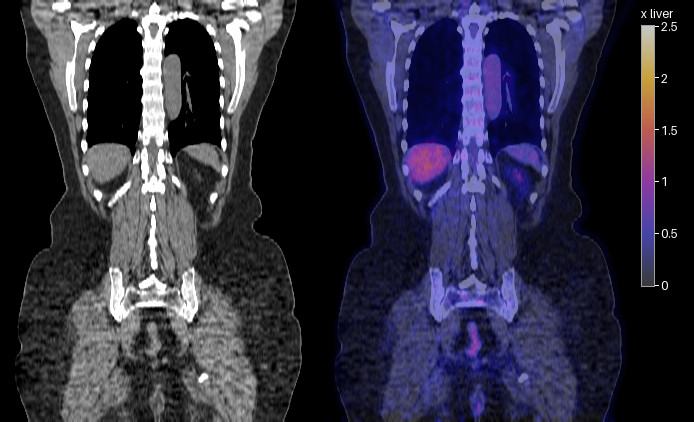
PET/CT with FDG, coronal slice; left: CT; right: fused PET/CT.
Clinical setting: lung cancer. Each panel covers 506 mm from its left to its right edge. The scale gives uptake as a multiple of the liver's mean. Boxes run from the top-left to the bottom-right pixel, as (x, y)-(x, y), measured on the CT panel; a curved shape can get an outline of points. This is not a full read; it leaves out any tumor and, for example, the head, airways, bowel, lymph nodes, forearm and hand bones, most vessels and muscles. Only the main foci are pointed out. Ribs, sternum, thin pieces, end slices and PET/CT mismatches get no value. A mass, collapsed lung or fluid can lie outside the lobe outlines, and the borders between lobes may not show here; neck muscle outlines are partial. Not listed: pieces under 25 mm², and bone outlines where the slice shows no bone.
The plane lies in the back part of the trunk.
Outlined structures:
- Liver: (88, 144)-(130, 183); mean uptake on this slice 1.1 times the whole liver's mean
- Left lower lobe: (169, 59)-(220, 155) and (165, 47)-(171, 55); mean uptake 0.3 times the liver's
- Right lower lobe: (87, 56)-(141, 152); mean uptake 0.3 times the liver's
- Left upper lobe: (166, 19)-(218, 71); mean uptake 0.2 times the liver's
- Right upper lobe: (89, 19)-(141, 74); mean uptake 0.2 times the liver's
- Spleen: (185, 144)-(219, 171); mean uptake 0.6 times the liver's
- Aorta: (163, 53)-(181, 118); mean uptake 0.7 times the liver's
- Left deep back muscles: (157, 184)-(194, 283) and (159, 0)-(174, 15); mean uptake 0.3 times the liver's
- Right deep back muscles: (111, 181)-(149, 280) and (133, 0)-(149, 15); mean uptake 0.3 times the liver's
- Left gluteus maximus: (185, 288)-(253, 421); mean uptake 0.2 times the liver's
- Right gluteus maximus: (64, 291)-(127, 421); mean uptake 0.2 times the liver's
- Left gluteus medius: (196, 275)-(205, 287)
- Right gluteus medius: (100, 275)-(110, 299)
- Left ilium: (182, 269)-(197, 321); mean uptake 0.5 times the liver's
- Left ischium: (199, 372)-(206, 380)
- Right ilium: (109, 269)-(123, 318); mean uptake 0.5 times the liver's
- Sacrum: (121, 275)-(184, 318); mean uptake 0.5 times the liver's
- Left clavicle: (222, 0)-(242, 8)
- Left humerus: (246, 9)-(259, 24)
- Left scapula: (226, 19)-(248, 112) and (243, 0)-(256, 8); mean uptake 0.3 times the liver's
- Right scapula: outline (72, 19) (72, 21) (73, 22) (77, 22) (78, 25) (94, 25) (94, 27) (91, 27) (90, 30) (85, 30) (84, 33) (80, 34) (80, 37) (78, 38) (77, 46) (75, 50) (75, 68) (73, 75) (73, 87) (75, 91) (76, 108) (70, 108) (70, 103) (67, 93) (67, 84) (65, 77) (67, 63) (71, 63) (72, 62) (72, 59) (75, 52) (75, 38) (71, 27) and (54, 0)-(69, 12); mean uptake 0.4 times the liver's
- Vertebrae (parts of 17 levels): (149, 3)-(158, 15) and (133, 13)-(137, 18) and (142, 13)-(176, 24) and (143, 25)-(163, 43) and (144, 44)-(160, 58) and (142, 59)-(160, 71) and (141, 72)-(160, 83) and (142, 84)-(162, 99) and (142, 100)-(162, 115) and (142, 116)-(163, 130) and (143, 128)-(162, 146) and (141, 147)-(146, 165) and (158, 150)-(163, 162) and (142, 166)-(165, 190) and (142, 184)-(143, 193) and (162, 184)-(164, 193) and (150, 197)-(154, 208) and (151, 216)-(154, 230) and (148, 228)-(155, 243) and (150, 244)-(154, 258) and (151, 259)-(157, 268); mean uptake 0.6 times the liver's
- Right ribs: (95, 28)-(103, 37) and (138, 28)-(142, 33) and (88, 41)-(94, 52) and (85, 59)-(89, 68) and (84, 81)-(88, 90) and (84, 100)-(86, 112) and (83, 119)-(86, 130) and (138, 131)-(141, 140) and (81, 141)-(86, 152) and (133, 150)-(139, 165) and (83, 166)-(87, 174) and outline (128, 181) (129, 187) (127, 188) (127, 190) (125, 190) (124, 193) (122, 193) (121, 196) (119, 196) (118, 199) (116, 199) (115, 202) (112, 203) (112, 205) (109, 205) (112, 197) (114, 197) (117, 191) (119, 191) (120, 188) (123, 188) (124, 184) (127, 184) and (94, 191)-(100, 199)
- Left ribs: (179, 13)-(198, 18) and (207, 25)-(214, 33) and (163, 28)-(167, 33) and (215, 44)-(220, 52) and (218, 59)-(223, 68) and (220, 78)-(223, 87) and (219, 97)-(223, 108) and (220, 119)-(223, 127) and (164, 131)-(167, 140) and (221, 141)-(226, 149) and (166, 153)-(171, 162) and (222, 166)-(226, 177) and (172, 175)-(179, 187) and (211, 194)-(216, 202)